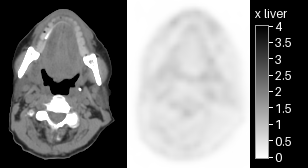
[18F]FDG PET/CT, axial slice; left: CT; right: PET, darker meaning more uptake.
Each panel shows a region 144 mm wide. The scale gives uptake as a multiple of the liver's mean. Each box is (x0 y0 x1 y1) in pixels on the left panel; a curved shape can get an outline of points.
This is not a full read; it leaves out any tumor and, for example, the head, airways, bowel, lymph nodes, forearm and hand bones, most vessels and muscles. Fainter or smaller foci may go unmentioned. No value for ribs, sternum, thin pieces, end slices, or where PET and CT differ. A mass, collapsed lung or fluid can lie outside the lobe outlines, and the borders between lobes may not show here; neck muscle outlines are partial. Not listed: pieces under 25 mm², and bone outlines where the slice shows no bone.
Level of the upper cervical spine.
Cervical vertebrae (parts of two levels) at (53 95 64 103) and (45 102 68 112) and (36 111 48 119) and (54 114 77 127).